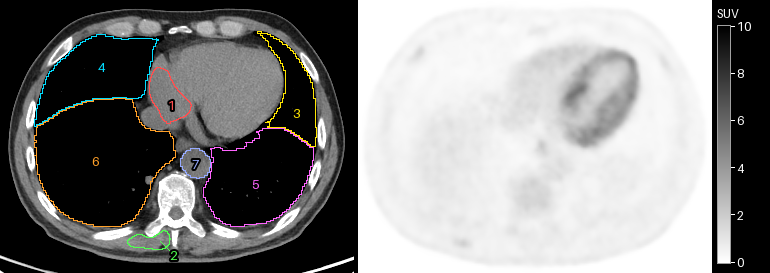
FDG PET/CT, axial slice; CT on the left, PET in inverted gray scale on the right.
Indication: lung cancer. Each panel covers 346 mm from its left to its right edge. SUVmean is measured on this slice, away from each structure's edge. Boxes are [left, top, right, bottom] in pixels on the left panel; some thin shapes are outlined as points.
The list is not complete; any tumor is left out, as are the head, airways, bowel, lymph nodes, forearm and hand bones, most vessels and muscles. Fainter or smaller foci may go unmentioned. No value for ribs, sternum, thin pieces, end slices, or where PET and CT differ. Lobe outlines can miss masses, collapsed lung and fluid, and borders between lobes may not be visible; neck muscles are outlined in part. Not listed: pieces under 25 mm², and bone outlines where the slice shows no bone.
The slice passes through the chest.
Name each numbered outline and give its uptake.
1: right atrium, mean SUV 1.3
2: right paraspinal muscles, mean SUV 0.6
3: upper lobe of the left lung, mean SUV 0.3
4: middle lobe of the right lung, mean SUV 0.3
5: lower lobe of the left lung, mean SUV 0.6
6: lower lobe of the right lung, mean SUV 0.7
7: aorta, mean SUV 1.1
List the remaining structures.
Heart muscle: outline 256,49 267,50 280,61 285,75 282,99 273,115 252,133 236,139 219,137 204,123 200,102 236,59; mean SUV 3.8
Left ventricle: [210, 57, 276, 128]; mean SUV 2.5
Right ventricle: [169, 42, 249, 103]; mean SUV 1.6
IVC: [140, 107, 178, 129]; mean SUV 1.1
Left paraspinal muscles: [179, 231, 229, 252]; mean SUV 0.7
Vertebrae (parts of two levels): [145, 174, 204, 236] and [172, 230, 177, 243]; mean SUV 1.4
Right ribs: [48, 42, 70, 65] and [27, 102, 34, 128] and [27, 148, 33, 170] and [39, 193, 58, 219] and [95, 228, 131, 239]
Left ribs: [301, 55, 318, 81] and [318, 121, 325, 148] and [309, 163, 319, 189] and [263, 210, 297, 235] and [211, 223, 239, 236]